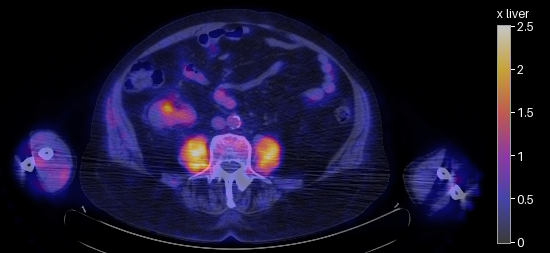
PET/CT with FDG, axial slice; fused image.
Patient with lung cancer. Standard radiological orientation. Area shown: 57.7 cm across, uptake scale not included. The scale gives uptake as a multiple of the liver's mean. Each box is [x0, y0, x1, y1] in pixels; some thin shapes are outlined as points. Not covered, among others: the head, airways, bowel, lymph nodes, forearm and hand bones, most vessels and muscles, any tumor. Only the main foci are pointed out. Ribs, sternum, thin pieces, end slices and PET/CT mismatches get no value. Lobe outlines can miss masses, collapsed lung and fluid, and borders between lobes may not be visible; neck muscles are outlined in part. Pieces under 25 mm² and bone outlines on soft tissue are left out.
Abdomen.
Right kidney [148, 101, 195, 127]: about 0.9 x liver. The aorta is at [227, 115, 240, 129]. The IVC is at [212, 117, 225, 129]. Left paraspinal muscles [236, 185, 277, 214]: about 0.4 x liver. Right paraspinal muscles [181, 184, 224, 214]: about 0.3 x liver. Left psoas muscle [253, 136, 277, 172]: about 1.4 x liver away from the focus. Right psoas muscle, [181, 137, 206, 169], overlapped by the focus. Vertebrae (parts of two levels) outline 229,134 242,137 247,142 251,169 270,182 254,178 244,187 243,181 235,176 230,184 234,204 232,207 227,204 225,179 221,174 210,181 206,177 189,178 208,166 212,140 and [235, 177, 243, 189]: about 0.8 x liver.
There is a focus of increased uptake in the right psoas muscle (peak above the display maximum of 2.5 x liver), at [189, 143, 205, 168]. A focus of increased uptake lies in the left psoas muscle, at [264, 147, 275, 161]; up to 2.3 x liver.